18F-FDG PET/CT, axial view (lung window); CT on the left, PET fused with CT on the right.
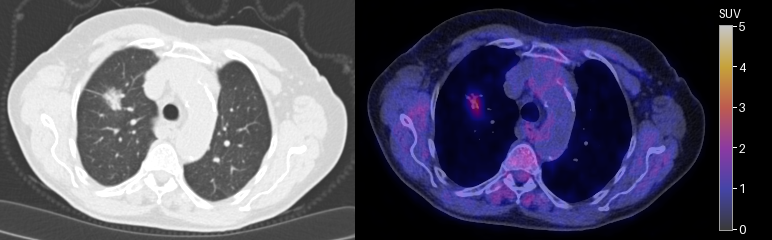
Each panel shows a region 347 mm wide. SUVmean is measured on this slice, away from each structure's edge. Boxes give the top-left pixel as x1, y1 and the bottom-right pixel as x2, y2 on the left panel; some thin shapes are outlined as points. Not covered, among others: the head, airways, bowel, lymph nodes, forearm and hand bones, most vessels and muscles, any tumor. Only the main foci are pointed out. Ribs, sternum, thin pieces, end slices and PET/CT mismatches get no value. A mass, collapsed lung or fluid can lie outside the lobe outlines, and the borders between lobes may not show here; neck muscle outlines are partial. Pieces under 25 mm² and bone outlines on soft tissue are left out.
Chest.
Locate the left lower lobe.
Outline 184,172 193,183 206,189 220,190 228,197 219,200 204,199 195,193 187,183.
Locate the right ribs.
At x1=127 y1=40 x2=140 y2=46 and x1=72 y1=86 x2=79 y2=120 and x1=70 y1=140 x2=75 y2=157 and outline 144,164 147,168 146,174 122,193 108,196 98,194 101,190 118,186 133,178 and x1=76 y1=167 x2=86 y2=183.
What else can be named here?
Vertebrae (parts of two levels): x1=146 y1=144 x2=179 y2=174 and x1=144 y1=175 x2=154 y2=183 and x1=166 y1=180 x2=176 y2=186 and x1=147 y1=183 x2=174 y2=197 and x1=127 y1=183 x2=140 y2=193; SUVmean 1.8
Left deep back muscles: x1=164 y1=194 x2=189 y2=211; SUVmean 1.4
Left scapula: outline 300,146 305,147 304,151 293,153 290,156 288,169 274,188 254,198 249,204 249,209 240,209 254,196 273,186 286,169 289,149
Left upper lobe: x1=184 y1=61 x2=271 y2=196; SUVmean 0.4
Right upper lobe: x1=76 y1=47 x2=157 y2=185; SUVmean 0.4
Aorta: x1=177 y1=72 x2=214 y2=159; SUVmean 1.0
Left ribs: x1=230 y1=52 x2=260 y2=85 and x1=267 y1=137 x2=276 y2=157 and x1=255 y1=167 x2=265 y2=183 and x1=176 y1=170 x2=211 y2=207 and x1=232 y1=190 x2=248 y2=203
Sternum: x1=166 y1=42 x2=207 y2=62
Right scapula: outline 43,114 51,118 57,132 54,152 57,158 70,168 78,187 73,185 70,173 52,154 55,135 52,129 42,122 41,116
Right deep back muscles: x1=127 y1=187 x2=154 y2=205; SUVmean 1.5